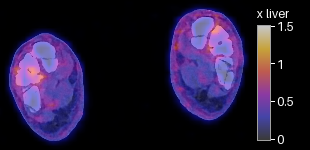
PET/CT with FDG, transverse slice; fused image.
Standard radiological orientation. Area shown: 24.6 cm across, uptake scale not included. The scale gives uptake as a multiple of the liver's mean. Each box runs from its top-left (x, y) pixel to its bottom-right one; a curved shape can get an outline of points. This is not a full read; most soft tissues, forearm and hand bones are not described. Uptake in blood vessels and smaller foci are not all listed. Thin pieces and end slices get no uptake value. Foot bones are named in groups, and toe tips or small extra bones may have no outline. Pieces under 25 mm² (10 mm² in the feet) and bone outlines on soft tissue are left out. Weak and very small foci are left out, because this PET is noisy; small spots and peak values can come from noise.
Ankle or foot level.
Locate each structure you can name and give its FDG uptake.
Anatomy and uptake:
Left tarsal and metatarsal bones: (191, 17) to (233, 88); mean uptake 0.3 times the liver's
Right tarsal and metatarsal bones: (16, 40) to (57, 116)